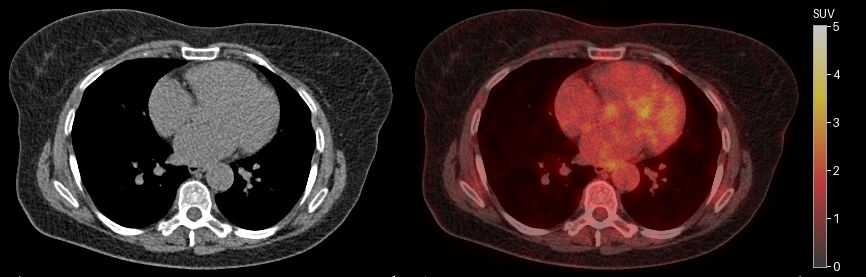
PET/CT with FDG, axial view; CT on the left, PET fused with CT on the right.
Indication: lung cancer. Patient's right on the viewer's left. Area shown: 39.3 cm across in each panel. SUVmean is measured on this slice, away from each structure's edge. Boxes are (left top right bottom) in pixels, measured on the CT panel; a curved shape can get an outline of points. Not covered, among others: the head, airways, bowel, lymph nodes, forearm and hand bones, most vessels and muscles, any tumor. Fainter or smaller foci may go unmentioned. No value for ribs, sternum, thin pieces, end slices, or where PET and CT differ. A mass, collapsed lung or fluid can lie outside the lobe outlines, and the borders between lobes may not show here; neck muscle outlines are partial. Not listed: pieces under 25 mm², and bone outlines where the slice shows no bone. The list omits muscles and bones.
The slice passes through the chest.
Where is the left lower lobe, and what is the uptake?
At (215 154 310 230); SUVmean 0.6.
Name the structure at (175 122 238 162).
Left atrium, SUVmean 1.8.
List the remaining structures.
Right middle lobe: (72 59 185 145); SUVmean 0.4
Left upper lobe: (254 66 315 158); SUVmean 0.5
Right lower lobe: (74 131 188 227); SUVmean 0.5
Right atrium: (149 79 191 135); SUVmean 1.6
Right ventricle: (186 62 256 98); SUVmean 1.6
Aorta: (206 163 233 192); SUVmean 1.7
Myocardium: (220 83 278 148); SUVmean 2.1
Left ventricle: (214 99 262 138); SUVmean 1.6